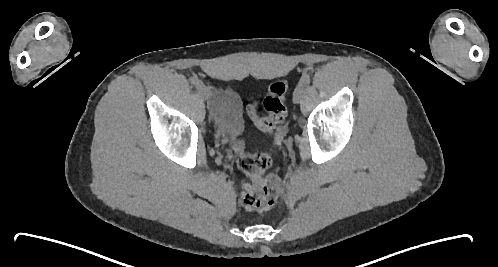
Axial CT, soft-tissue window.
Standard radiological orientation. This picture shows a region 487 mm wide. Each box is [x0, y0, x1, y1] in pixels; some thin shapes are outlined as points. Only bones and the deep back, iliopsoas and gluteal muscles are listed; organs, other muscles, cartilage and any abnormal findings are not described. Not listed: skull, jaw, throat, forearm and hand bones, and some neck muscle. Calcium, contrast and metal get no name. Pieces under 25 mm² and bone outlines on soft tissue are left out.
Pelvis.
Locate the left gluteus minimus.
At [344, 84, 369, 155].
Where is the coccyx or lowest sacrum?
At [233, 225, 278, 241].
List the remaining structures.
Left gluteus medius: [341, 77, 408, 172]
Right gluteus medius: [95, 91, 145, 172]
Left iliopsoas muscle: [301, 59, 356, 109]
Right gluteus maximus: [95, 164, 229, 243]
Left iliac bone and acetabulum: [307, 87, 353, 164]
Right iliac bone and acetabulum: [147, 95, 197, 168]
Left gluteus maximus: outline 407,145 420,167 416,186 388,200 344,213 308,235 289,232 293,216 310,196 327,185 380,167
Right gluteus minimus: outline 132,88 140,91 146,129 166,161 147,153 130,132 126,107
Right iliopsoas muscle: [144, 68, 200, 118]